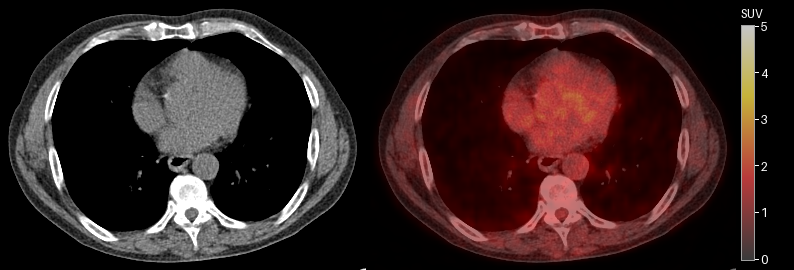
FDG PET/CT, axial slice; left: CT; right: fused PET/CT.
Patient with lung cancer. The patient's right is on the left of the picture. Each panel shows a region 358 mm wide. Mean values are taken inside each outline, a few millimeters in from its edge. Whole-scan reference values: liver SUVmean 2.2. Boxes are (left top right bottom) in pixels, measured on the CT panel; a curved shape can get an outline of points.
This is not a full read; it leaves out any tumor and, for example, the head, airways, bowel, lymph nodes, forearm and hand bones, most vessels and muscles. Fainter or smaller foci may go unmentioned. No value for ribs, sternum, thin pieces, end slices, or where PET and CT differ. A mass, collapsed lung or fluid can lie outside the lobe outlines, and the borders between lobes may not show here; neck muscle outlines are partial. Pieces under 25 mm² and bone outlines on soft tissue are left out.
The slice passes through the chest.
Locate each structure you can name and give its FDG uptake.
Left lower lobe (210 101 311 220): SUVmean 0.6, well below the liver. Right lower lobe, (58 130 174 230), SUVmean 0.6, well below the liver. The right middle lobe is at (52 41 183 149), SUVmean 0.4, well below the liver. Left upper lobe, outline 225,33 248,37 288,62 303,84 308,100 278,104 247,123 245,119 252,107 252,96 244,73 220,53 190,47 193,42, SUVmean 0.4, well below the liver. Right upper lobe at (178 41 188 46). The myocardium is at (196 68 249 133), SUVmean 1.5, below the liver. The left atrium is at (159 110 220 152), SUVmean 1.6, below the liver. The right atrium is at (130 79 164 132), SUVmean 1.5, below the liver. The left ventricle is at (192 84 235 126), SUVmean 2.0, similar to the liver. Right ventricle (169 53 221 86): SUVmean 1.3, below the liver. The aorta is at (192 153 218 180) and (167 93 183 112), SUVmean 1.5, below the liver. The left deep back muscles are at (198 228 246 249), SUVmean 1.0. The right deep back muscles are at (142 230 191 252), SUVmean 1.0. Sternum: (158 24 191 38). The vertebrae (parts of two levels) are at (172 176 209 223) and (182 225 198 243). Right ribs at (45 82 58 121) and (50 150 63 190) and (146 201 174 233) and outline 81,218 94,222 111,233 117,240 104,240 93,234 91,230 85,227. Left ribs: (259 39 281 55) and (304 78 317 107) and (307 130 317 169) and outline 304,184 306,185 305,193 295,209 285,220 275,223 281,217 284,207 and outline 209,200 223,215 241,222 243,226 230,227 223,225 208,211 207,203.